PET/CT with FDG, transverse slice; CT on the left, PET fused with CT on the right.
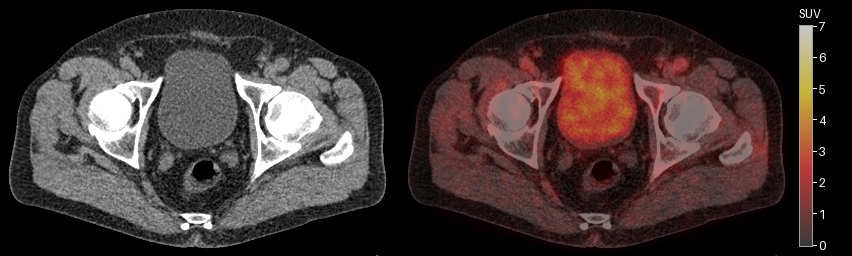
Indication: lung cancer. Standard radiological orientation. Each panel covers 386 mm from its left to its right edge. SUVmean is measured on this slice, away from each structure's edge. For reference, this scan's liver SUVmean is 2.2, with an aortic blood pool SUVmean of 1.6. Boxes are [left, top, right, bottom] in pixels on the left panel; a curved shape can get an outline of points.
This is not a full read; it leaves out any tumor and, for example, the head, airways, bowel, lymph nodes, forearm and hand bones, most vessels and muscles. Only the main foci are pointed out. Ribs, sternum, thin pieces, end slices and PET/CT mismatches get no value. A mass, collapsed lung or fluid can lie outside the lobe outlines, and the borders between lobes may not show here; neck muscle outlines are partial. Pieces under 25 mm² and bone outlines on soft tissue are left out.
Pelvic level.
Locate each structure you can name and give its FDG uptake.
Outlined structures:
- Urinary bladder: [158, 51, 236, 148]; peak SUV 4.2 in this picture
- Left femoral artery: [276, 57, 289, 70]
- Right external iliac or femoral artery: [119, 57, 130, 67]
- Left femoral vein: [264, 64, 277, 76]
- Right external iliac or femoral vein: [130, 64, 140, 76]
- Left gluteus maximus: [227, 162, 364, 226]; SUVmean about 0.6
- Right gluteus maximus: [38, 162, 170, 230]; SUVmean about 0.6
- Right gluteus medius: [30, 101, 72, 163]; SUVmean about 0.9
- Right gluteus minimus: [61, 114, 92, 146]; SUVmean about 0.8
- Left iliopsoas: [285, 65, 318, 90]; SUVmean about 0.8
- Right iliopsoas: [79, 57, 126, 83]; SUVmean about 0.9
- Left hip bone around the acetabulum: outline 235,74 245,81 280,88 274,100 270,103 270,98 261,105 261,121 264,125 266,119 267,126 276,136 300,145 291,155 271,164 255,178 251,177 258,157 255,116 236,89; SUVmean about 0.9
- Right hip bone around the acetabulum: [93, 77, 161, 167]; SUVmean about 0.7
- Sacrum: [182, 213, 210, 229]
- Left femur: [265, 91, 322, 142] and [322, 131, 353, 164]; SUVmean about 0.4
- Right femur: [87, 90, 131, 130]; SUVmean about 0.6